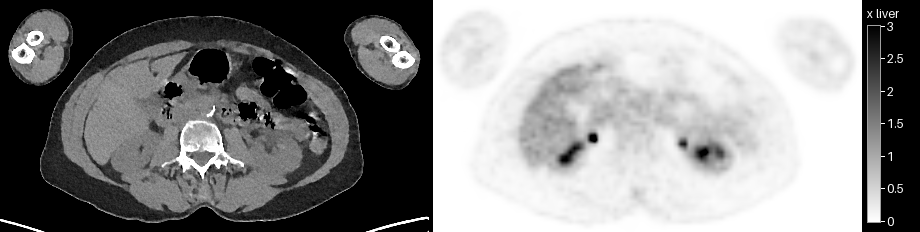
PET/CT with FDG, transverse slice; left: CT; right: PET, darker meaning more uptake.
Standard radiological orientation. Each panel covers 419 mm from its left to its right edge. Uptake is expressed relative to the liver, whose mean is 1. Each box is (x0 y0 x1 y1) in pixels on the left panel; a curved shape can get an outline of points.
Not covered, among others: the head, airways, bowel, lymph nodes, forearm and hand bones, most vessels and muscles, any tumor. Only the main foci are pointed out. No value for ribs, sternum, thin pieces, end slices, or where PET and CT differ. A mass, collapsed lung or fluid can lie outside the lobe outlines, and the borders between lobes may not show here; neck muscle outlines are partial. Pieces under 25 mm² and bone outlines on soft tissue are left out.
The slice passes through the abdomen.
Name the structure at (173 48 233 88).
Stomach, mean uptake 0.2 times the liver's.
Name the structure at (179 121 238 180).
Vertebra, mean uptake 0.5 times the liver's.
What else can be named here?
Left kidney: (253 134 301 173); mean uptake 1.3 times the liver's
Gallbladder: (135 94 160 116); mean uptake 0.5 times the liver's
Right deep back muscles: (133 170 199 209); mean uptake 0.2 times the liver's
Left psoas: (224 127 246 157); mean uptake 0.2 times the liver's
Left deep back muscles: (210 169 271 209); mean uptake 0.2 times the liver's
Liver: (84 54 181 163); here 1.0 times the whole liver's mean
Right kidney: (112 135 152 171); mean uptake 1.6 times the liver's
Right psoas: (153 127 177 160); mean uptake 0.2 times the liver's away from the focus
Aorta: (204 103 213 114)
Increased uptake in or close to the left kidney lies at (247 141 253 146), (263 146 276 159) and (283 148 289 156); highest among them: peak over 3 x liver, where the scale ends. On PET there is increased uptake at (126 143 147 163), in or next to the right kidney (peak over 3 x liver, where the scale ends).
Focal uptake over the right psoas, at (155 133 164 142): peak over 3 x liver, where the scale ends.